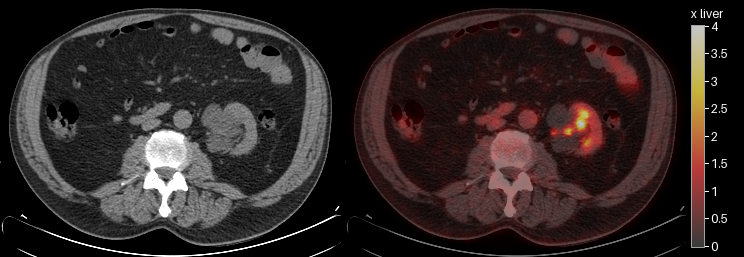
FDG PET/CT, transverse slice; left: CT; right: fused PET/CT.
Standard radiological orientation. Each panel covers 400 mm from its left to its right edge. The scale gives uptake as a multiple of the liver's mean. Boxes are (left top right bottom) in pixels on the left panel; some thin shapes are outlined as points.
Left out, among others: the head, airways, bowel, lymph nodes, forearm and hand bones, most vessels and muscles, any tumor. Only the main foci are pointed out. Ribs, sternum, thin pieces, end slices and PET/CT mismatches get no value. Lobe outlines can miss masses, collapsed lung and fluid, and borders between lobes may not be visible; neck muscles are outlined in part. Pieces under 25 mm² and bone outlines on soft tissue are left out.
The slice passes through the abdomen.
The left kidney is at (218 102 256 154), mean uptake 1.8 times the liver's. The aorta is at (173 110 191 128), mean uptake 0.8 times the liver's. Inferior vena cava at (142 119 159 129). The left deep back muscles are at (171 188 226 225), mean uptake 0.3 times the liver's. Right deep back muscles (103 185 157 221): mean uptake 0.3 times the liver's. The left psoas is at (190 145 210 178), mean uptake 0.3 times the liver's. Right psoas (123 138 143 175): mean uptake 0.4 times the liver's. The vertebrae (parts of two levels) are at (144 132 183 188) and (174 173 186 190) and outline 154,179 160,180 166,188 172,180 176,180 179,185 179,188 172,190 166,197 169,211 165,216 159,211 163,195 157,188 151,187.
On PET there is increased uptake at (220 128 226 134), (231 109 243 129) and (239 139 244 144), in or next to the left kidney (brightest of these: peak above 4 times the liver's mean, the top of the scale).